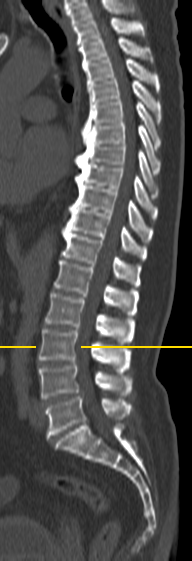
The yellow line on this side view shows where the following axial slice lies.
The line crosses the L3 vertebral body.
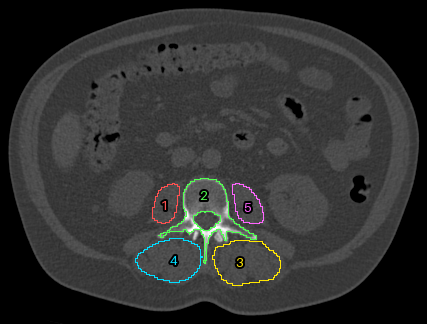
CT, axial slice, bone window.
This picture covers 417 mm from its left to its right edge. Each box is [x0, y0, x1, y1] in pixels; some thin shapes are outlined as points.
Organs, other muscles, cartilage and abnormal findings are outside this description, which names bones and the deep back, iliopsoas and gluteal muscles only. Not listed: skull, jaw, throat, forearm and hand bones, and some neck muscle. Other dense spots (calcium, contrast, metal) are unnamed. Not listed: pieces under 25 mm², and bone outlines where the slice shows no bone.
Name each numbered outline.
1: right psoas
2: L3 vertebra
3: left deep back muscles
4: right deep back muscles
5: left psoas
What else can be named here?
Part of L2: [215, 233, 222, 240]